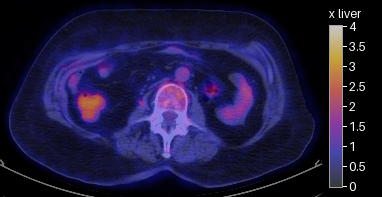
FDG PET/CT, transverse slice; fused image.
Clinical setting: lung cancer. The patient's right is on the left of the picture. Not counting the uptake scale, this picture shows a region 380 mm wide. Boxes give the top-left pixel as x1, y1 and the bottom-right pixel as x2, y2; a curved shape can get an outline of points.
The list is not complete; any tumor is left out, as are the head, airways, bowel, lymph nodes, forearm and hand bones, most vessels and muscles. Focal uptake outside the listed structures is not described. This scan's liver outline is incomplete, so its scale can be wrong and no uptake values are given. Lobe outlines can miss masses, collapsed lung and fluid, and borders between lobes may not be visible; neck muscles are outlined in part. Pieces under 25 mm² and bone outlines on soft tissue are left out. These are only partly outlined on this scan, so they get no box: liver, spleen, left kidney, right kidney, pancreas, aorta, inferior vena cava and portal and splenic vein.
Abdomen.
Structures:
Left deep back muscles: x1=173 y1=132 x2=214 y2=162
Right deep back muscles: x1=118 y1=129 x2=160 y2=160
Left psoas: x1=190 y1=95 x2=204 y2=122
Right psoas: x1=135 y1=96 x2=146 y2=116
Vertebrae (parts of two levels): outline 168,84 184,91 185,114 196,125 203,127 203,130 190,124 183,133 176,121 178,114 171,110 161,113 162,120 153,130 148,120 137,121 154,111 158,91 and outline 159,124 167,135 177,126 182,132 175,134 171,138 168,145 168,157 163,155 164,140 162,135 154,131